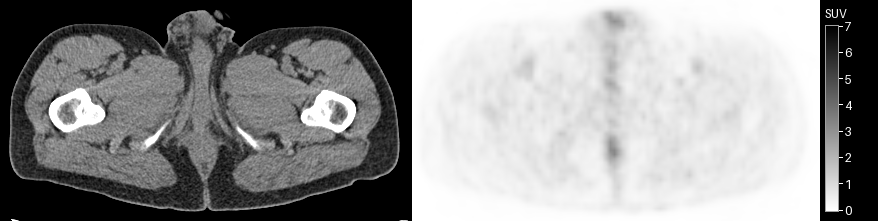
18F-FDG PET/CT, transverse slice; CT on the left, PET in inverted gray scale on the right.
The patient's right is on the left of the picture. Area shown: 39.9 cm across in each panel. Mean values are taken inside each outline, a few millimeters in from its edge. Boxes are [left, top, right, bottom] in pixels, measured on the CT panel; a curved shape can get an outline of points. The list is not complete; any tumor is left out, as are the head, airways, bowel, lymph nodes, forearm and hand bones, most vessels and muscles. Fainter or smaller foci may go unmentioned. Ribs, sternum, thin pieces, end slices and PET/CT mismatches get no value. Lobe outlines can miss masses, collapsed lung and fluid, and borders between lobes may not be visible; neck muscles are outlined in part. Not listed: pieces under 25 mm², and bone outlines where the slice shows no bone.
The slice passes through the pelvis.
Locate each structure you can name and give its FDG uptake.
Structures:
Left gluteus maximus: [236, 142, 362, 189]; SUVmean about 0.6
Right gluteus maximus: [39, 138, 172, 186]; SUVmean about 0.6
Left inferior pubic (ischiopubic) ramus and ischium: [237, 127, 256, 146]
Right ischium: [145, 133, 158, 145]
Left femur: [301, 90, 355, 131]; SUVmean about 0.7
Right femur: [49, 88, 104, 131]; SUVmean about 0.7